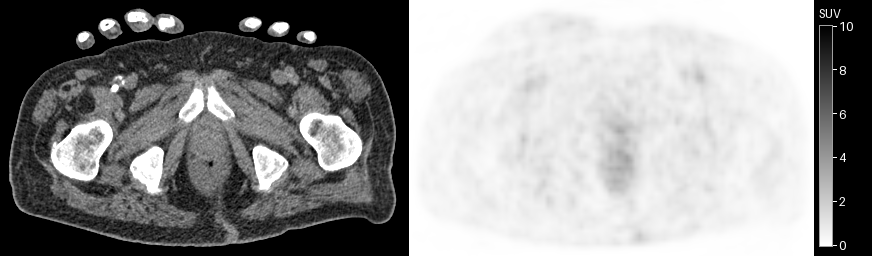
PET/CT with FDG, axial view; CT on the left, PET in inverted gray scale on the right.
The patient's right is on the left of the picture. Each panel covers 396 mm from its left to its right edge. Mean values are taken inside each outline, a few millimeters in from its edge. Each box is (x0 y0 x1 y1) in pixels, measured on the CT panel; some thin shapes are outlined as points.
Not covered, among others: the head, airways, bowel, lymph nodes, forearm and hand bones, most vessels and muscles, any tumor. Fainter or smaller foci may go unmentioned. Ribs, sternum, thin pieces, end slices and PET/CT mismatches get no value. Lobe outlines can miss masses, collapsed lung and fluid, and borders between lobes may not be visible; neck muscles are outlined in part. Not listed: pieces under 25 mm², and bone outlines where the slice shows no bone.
Pelvis.
Left gluteus maximus (246 173 368 219): SUVmean about 0.7. Right gluteus maximus (57 183 193 227): SUVmean about 0.7. Left iliopsoas, (297 86 324 107), SUVmean about 0.8. The right iliopsoas is at (94 88 116 113), SUVmean about 1.0. Left ischium (252 145 287 190): SUVmean about 0.8. Left pubic bone, (208 86 234 122), SUVmean about 1.3. The right ischium is at (131 146 162 192), SUVmean about 0.8. The right pubic bone is at (178 88 202 122), SUVmean about 1.3. Left femur (299 112 361 170): SUVmean about 0.6. The right femur is at (52 120 112 180), SUVmean about 0.5.